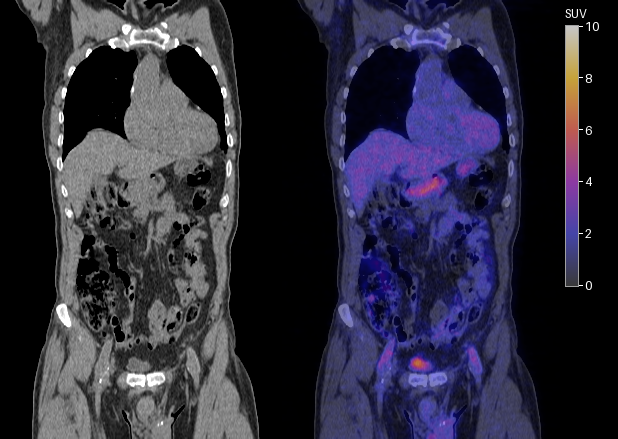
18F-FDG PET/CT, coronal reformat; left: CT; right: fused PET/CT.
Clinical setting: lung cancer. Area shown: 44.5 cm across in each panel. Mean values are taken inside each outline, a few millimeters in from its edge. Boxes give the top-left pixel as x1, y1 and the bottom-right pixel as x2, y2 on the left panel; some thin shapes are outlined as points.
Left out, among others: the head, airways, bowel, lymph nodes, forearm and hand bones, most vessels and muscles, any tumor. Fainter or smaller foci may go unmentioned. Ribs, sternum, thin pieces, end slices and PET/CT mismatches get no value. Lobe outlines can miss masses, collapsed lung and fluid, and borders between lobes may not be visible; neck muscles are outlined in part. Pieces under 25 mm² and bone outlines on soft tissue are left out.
The plane lies in the front part of the trunk.
On this slice:
Urinary bladder: x1=127 y1=358 x2=149 y2=370; peak SUV 6.9 in this picture
Gallbladder: x1=91 y1=174 x2=105 y2=185; SUVmean about 1.7, below the liver
Liver: outline 94,129 117,135 134,150 145,150 152,154 159,154 176,160 165,166 160,166 145,177 135,181 119,177 116,173 123,166 122,164 116,164 112,172 105,175 93,173 82,209 76,217 65,183 64,161 69,152 84,140 87,133; SUVmean about 2.6
Right lower lobe: x1=63 y1=124 x2=94 y2=158; SUVmean about 0.4, well below the liver
Right middle lobe: x1=64 y1=98 x2=129 y2=138; SUVmean about 0.4, well below the liver
Left upper lobe: outline 179,47 192,49 211,69 222,99 225,149 221,145 222,137 219,134 218,124 209,113 205,112 180,89 169,72 166,63 168,54; SUVmean about 0.4, well below the liver
Right upper lobe: x1=66 y1=47 x2=136 y2=100; SUVmean about 0.3, well below the liver
Pancreas: x1=134 y1=193 x2=175 y2=217; SUVmean about 1.4, below the liver
Stomach: x1=128 y1=173 x2=165 y2=202 and x1=174 y1=159 x2=196 y2=175; SUVmean about 3.7, above the liver
Myocardium: x1=170 y1=111 x2=218 y2=153; SUVmean about 2.4, similar to the liver
Right atrium: x1=123 y1=103 x2=153 y2=147; SUVmean about 2.0, below the liver
Left ventricle: x1=187 y1=118 x2=212 y2=147; SUVmean about 2.7, similar to the liver
Right ventricle: x1=148 y1=124 x2=190 y2=155; SUVmean about 2.1, below the liver
Aorta: x1=132 y1=58 x2=166 y2=125; SUVmean about 1.8, below the liver
Left external iliac or femoral artery: x1=187 y1=347 x2=199 y2=374; SUVmean about 2.7, similar to the liver
Right external iliac or femoral artery: x1=94 y1=341 x2=110 y2=385; SUVmean about 2.6, similar to the liver
Right femoral vein: x1=102 y1=370 x2=107 y2=380
Right external iliac or femoral vein: x1=110 y1=360 x2=113 y2=367
Portal and splenic vein: x1=152 y1=206 x2=159 y2=209 and x1=118 y1=165 x2=122 y2=166
Pulmonary artery: x1=160 y1=81 x2=190 y2=117; SUVmean about 1.9, below the liver
Left iliopsoas: x1=207 y1=325 x2=214 y2=355
Right iliopsoas: x1=71 y1=323 x2=96 y2=380; SUVmean about 1.0
Left pubic bone near the pubic tubercle: x1=146 y1=371 x2=164 y2=385; SUVmean about 1.9
Right pubic bone near the pubic tubercle: x1=127 y1=373 x2=143 y2=385; SUVmean about 1.9
Right ilium: x1=57 y1=304 x2=70 y2=325; SUVmean about 1.3
Left clavicle: x1=162 y1=23 x2=165 y2=29
Right clavicle: x1=122 y1=24 x2=130 y2=35
Sternum: x1=125 y1=28 x2=167 y2=48
Right ribs: x1=110 y1=38 x2=115 y2=48 and x1=85 y1=49 x2=91 y2=57 and x1=69 y1=68 x2=74 y2=76 and x1=62 y1=88 x2=66 y2=98 and x1=59 y1=113 x2=63 y2=123 and x1=57 y1=135 x2=62 y2=145 and x1=57 y1=158 x2=61 y2=170 and x1=62 y1=186 x2=67 y2=196 and x1=65 y1=208 x2=70 y2=217
Left ribs: x1=175 y1=39 x2=176 y2=46 and x1=194 y1=47 x2=200 y2=55 and x1=212 y1=66 x2=216 y2=74 and x1=221 y1=88 x2=225 y2=97 and x1=224 y1=114 x2=228 y2=125 and x1=227 y1=135 x2=232 y2=147 and x1=226 y1=161 x2=230 y2=175 and x1=223 y1=195 x2=227 y2=205